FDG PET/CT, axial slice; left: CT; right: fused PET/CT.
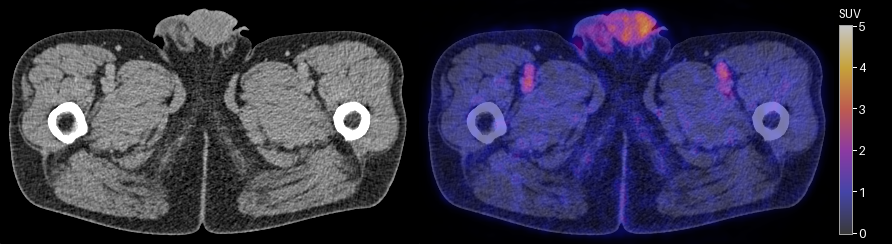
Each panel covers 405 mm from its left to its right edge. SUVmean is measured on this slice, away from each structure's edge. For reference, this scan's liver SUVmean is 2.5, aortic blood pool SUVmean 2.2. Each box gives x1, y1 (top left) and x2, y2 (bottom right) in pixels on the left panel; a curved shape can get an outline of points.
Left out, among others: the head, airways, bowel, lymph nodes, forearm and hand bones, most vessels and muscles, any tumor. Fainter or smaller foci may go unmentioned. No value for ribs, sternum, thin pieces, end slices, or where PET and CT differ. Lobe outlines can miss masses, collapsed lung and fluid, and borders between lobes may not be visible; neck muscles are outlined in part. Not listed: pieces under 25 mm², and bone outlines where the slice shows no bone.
Upper thighs.
Left gluteus maximus x1=244 y1=151 x2=349 y2=212: SUVmean 0.5. The right gluteus maximus is at x1=53 y1=156 x2=165 y2=215, SUVmean 0.6. The left femur is at x1=334 y1=101 x2=369 y2=140, SUVmean 0.8. Right femur x1=48 y1=102 x2=87 y2=143: SUVmean 0.7.